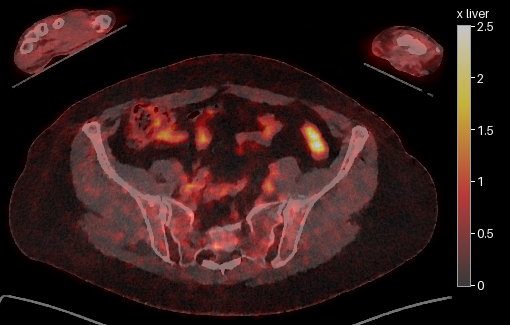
18F-FDG PET/CT, axial view; PET fused with CT.
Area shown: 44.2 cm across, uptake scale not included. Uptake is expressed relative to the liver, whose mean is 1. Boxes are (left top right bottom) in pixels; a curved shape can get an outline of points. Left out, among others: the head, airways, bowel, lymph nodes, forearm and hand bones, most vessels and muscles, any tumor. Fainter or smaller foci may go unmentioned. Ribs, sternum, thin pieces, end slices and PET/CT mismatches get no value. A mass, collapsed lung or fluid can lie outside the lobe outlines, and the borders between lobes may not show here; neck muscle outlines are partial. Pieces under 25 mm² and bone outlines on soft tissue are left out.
Pelvis.
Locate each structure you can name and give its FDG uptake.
| Structure | Location | Uptake |
|---|---|---|
| left iliac vein | (263 176 274 194) | - |
| right iliac vein | (178 173 187 185) | - |
| left deep back muscles | (234 264 261 280) | mean uptake 0.3 times the liver's |
| right deep back muscles | (183 266 217 283) | mean uptake 0.2 times the liver's |
| left gluteus maximus | outline 352,223 358,226 358,231 339,251 301,271 278,275 306,246 | mean uptake 0.2 times the liver's |
| right gluteus maximus | outline 83,213 96,216 121,235 150,250 170,269 170,274 138,265 89,239 78,225 78,218 | mean uptake 0.2 times the liver's |
| left gluteus medius | outline 368,147 373,149 376,158 376,177 367,200 318,235 303,239 303,230 317,204 345,182 | mean uptake 0.2 times the liver's |
| right gluteus medius | (71 153 145 237) | mean uptake 0.2 times the liver's |
| right gluteus minimus | (86 141 107 178) | - |
| left iliopsoas | (271 141 347 195) | mean uptake 0.3 times the liver's |
| right iliopsoas | (109 153 181 192) | mean uptake 0.2 times the liver's |
| left ilium | outline 354,126 367,130 364,145 354,156 348,171 314,201 302,226 296,251 284,265 275,268 272,261 277,257 285,225 285,201 316,192 339,172 | mean uptake 0.5 times the liver's |
| right ilium | outline 91,121 99,124 102,145 114,171 140,192 164,196 167,207 164,232 170,262 152,249 148,227 137,201 101,168 91,139 81,129 | mean uptake 0.5 times the liver's |
| sacrum | (166 199 284 275) | mean uptake 0.5 times the liver's |
There is increased uptake outside the named organs at (309 131 320 149) (peak over 2.5 x liver, where the scale ends).